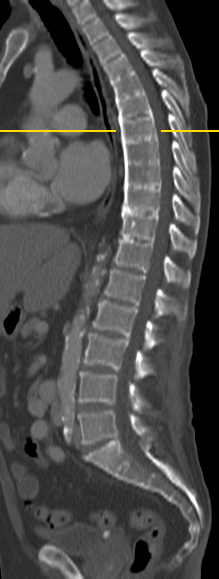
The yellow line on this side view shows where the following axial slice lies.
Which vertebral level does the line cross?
The line crosses the T7 vertebral body.
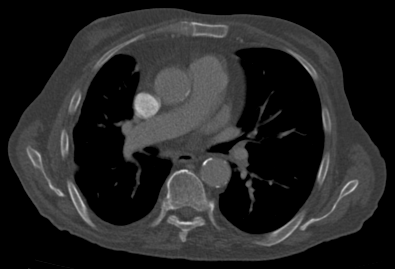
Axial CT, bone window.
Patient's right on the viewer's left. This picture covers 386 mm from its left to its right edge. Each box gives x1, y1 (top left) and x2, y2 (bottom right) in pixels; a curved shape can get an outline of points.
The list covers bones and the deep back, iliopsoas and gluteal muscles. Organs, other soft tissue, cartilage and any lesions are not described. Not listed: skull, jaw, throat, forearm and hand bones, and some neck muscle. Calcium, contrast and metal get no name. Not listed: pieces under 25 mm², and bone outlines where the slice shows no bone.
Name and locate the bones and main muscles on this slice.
Structures:
- Part of T6: x1=180 y1=231 x2=187 y2=241
- T7 vertebra: x1=166 y1=170 x2=205 y2=210 and x1=166 y1=217 x2=204 y2=232
- Left 4th rib: x1=290 y1=51 x2=316 y2=79
- Left 5th rib: x1=322 y1=108 x2=330 y2=132
- Left 6th rib: x1=317 y1=156 x2=329 y2=186
- Left 7th rib: outline 299,214 302,216 298,226 281,241 270,246 253,242 265,239
- Left 8th rib: x1=206 y1=207 x2=215 y2=224
- Right 4th rib: x1=94 y1=34 x2=142 y2=69
- Right 5th rib: x1=68 y1=91 x2=79 y2=113
- Right 6th rib: x1=60 y1=130 x2=67 y2=158
- Right 7th rib: outline 68,182 72,183 81,197 87,210 88,219 95,225 96,229 88,224 77,210 69,193
- Right 8th rib: x1=152 y1=205 x2=168 y2=224
- Sternum: x1=189 y1=22 x2=227 y2=37
- Left scapula: outline 351,180 357,180 356,187 343,196 330,213 301,228 311,218 318,218 326,214 337,200 344,185
- Right scapula: outline 29,146 39,153 47,177 63,195 57,194 49,186 43,173 31,162 26,152
- Left deep back muscles: x1=191 y1=230 x2=229 y2=247
- Right deep back muscles: x1=145 y1=227 x2=178 y2=246